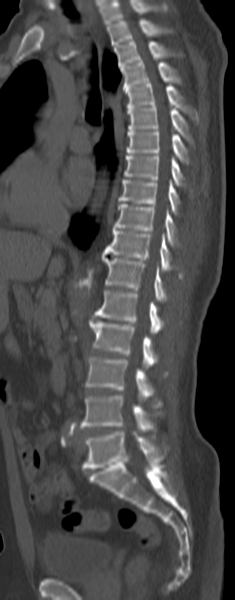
Sagittal CT following the curve of the spine, bone window.
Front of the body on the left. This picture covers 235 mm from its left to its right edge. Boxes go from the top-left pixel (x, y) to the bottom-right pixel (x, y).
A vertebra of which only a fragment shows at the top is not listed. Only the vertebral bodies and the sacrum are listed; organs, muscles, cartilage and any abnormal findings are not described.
[{"structure": "T1", "location": "(100, 4) to (119, 22)"}, {"structure": "T2", "location": "(108, 23) to (128, 42)"}, {"structure": "T3", "location": "(116, 44) to (137, 64)"}, {"structure": "T4", "location": "(123, 64) to (146, 85)"}, {"structure": "T5", "location": "(126, 86) to (153, 107)"}, {"structure": "T6", "location": "(131, 108) to (157, 128)"}, {"structure": "T7", "location": "(129, 132) to (158, 152)"}, {"structure": "T8", "location": "(128, 157) to (158, 178)"}, {"structure": "T9", "location": "(123, 183) to (157, 203)"}, {"structure": "T10", "location": "(118, 207) to (153, 230)"}, {"structure": "T11", "location": "(108, 231) to (149, 258)"}, {"structure": "T12", "location": "(108, 261) to (141, 287)"}, {"structure": "L1", "location": "(101, 294) to (136, 320)"}, {"structure": "L2", "location": "(94, 321) to (132, 352)"}, {"structure": "L3", "location": "(87, 357) to (125, 389)"}, {"structure": "L4", "location": "(84, 396) to (122, 425)"}, {"structure": "L5", "location": "(89, 432) to (125, 467)"}, {"structure": "sacrum and coccyx", "location": "(90, 459) to (189, 590)"}]